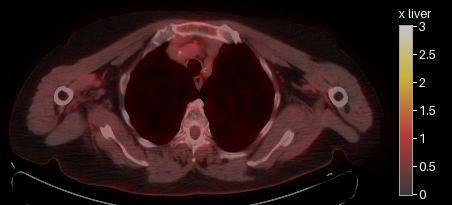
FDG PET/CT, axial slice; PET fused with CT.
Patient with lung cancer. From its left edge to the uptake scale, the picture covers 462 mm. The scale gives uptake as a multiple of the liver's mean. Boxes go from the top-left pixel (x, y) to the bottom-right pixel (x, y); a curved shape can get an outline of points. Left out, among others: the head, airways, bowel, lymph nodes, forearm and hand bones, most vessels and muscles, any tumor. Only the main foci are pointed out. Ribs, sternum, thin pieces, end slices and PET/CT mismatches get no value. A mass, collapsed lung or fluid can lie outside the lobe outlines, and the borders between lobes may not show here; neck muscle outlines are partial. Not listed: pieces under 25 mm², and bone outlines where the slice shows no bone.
The slice passes through the chest.
Anatomy and uptake:
- Left lower lobe: (210, 121) to (254, 151); mean uptake 0.3 times the liver's
- Left upper lobe: (201, 44) to (274, 137); mean uptake 0.2 times the liver's
- Right upper lobe: (125, 44) to (197, 143); mean uptake 0.2 times the liver's
- Left deep back muscles: (197, 146) to (218, 163); mean uptake 0.4 times the liver's
- Right deep back muscles: (168, 144) to (190, 163); mean uptake 0.4 times the liver's
- Left humerus: (329, 86) to (346, 106); mean uptake 0.2 times the liver's
- Right humerus: (54, 86) to (72, 104); mean uptake 0.2 times the liver's
- Left scapula: outline (288, 130) (292, 132) (292, 137) (286, 145) (281, 144) (276, 147) (263, 161) (253, 165) (249, 163) (249, 161) (257, 161) (269, 153)
- Right scapula: outline (106, 125) (110, 128) (116, 140) (132, 157) (140, 161) (145, 161) (146, 164) (132, 160) (124, 153) (121, 146) (113, 138) (105, 137) (101, 128)
- Sternum: (173, 21) to (220, 38)
- Vertebrae (parts of two levels): (183, 101) to (206, 125) and outline (199, 125) (202, 125) (204, 134) (210, 140) (209, 143) (203, 144) (193, 151) (185, 142) (172, 144) (185, 133) (188, 126) (189, 136) (196, 140) (201, 134); mean uptake 0.5 times the liver's
- Right ribs: (144, 37) to (159, 55) and (120, 75) to (128, 94) and (122, 110) to (130, 125) and (177, 126) to (183, 138) and (139, 139) to (154, 146)
- Left ribs: (234, 34) to (240, 43) and (261, 60) to (271, 79) and (274, 93) to (279, 108) and (259, 120) to (271, 138) and (206, 126) to (209, 135) and (224, 153) to (244, 157)